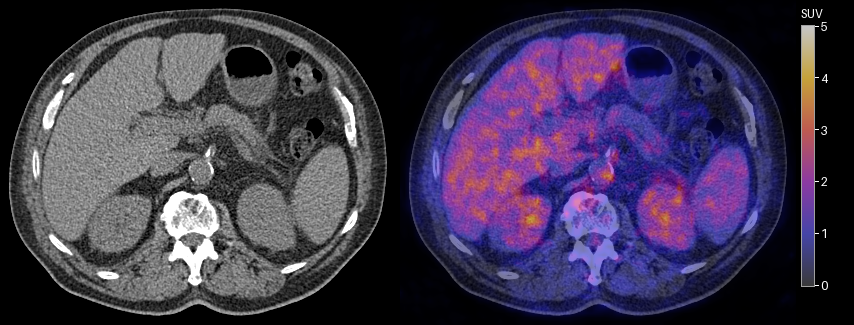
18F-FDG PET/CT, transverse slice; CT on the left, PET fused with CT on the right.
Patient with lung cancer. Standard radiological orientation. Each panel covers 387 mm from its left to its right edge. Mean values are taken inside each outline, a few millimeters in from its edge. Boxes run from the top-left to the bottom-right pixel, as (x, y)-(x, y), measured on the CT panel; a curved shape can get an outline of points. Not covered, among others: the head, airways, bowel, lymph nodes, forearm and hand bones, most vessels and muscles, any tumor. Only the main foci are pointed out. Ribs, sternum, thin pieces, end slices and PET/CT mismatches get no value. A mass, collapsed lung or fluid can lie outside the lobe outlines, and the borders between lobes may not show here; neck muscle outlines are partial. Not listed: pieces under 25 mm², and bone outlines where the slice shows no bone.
Abdominal level.
Outlined structures:
Left kidney: (237, 184)-(292, 250); SUVmean 2.3, similar to the liver
Right kidney: (89, 195)-(150, 251); SUVmean 2.1, similar to the liver
Liver: (42, 32)-(225, 240); SUVmean 2.1
Pancreas: (203, 104)-(264, 162); SUVmean 1.2, below the liver
Spleen: (286, 144)-(348, 244); SUVmean 1.6, below the liver
Stomach: (220, 44)-(278, 107); SUVmean 0.8, well below the liver
Aorta: (188, 158)-(213, 183); SUVmean 1.9, similar to the liver
Inferior vena cava: (151, 151)-(181, 174); SUVmean 1.7, below the liver
Portal and splenic vein: (136, 117)-(204, 134) and (231, 137)-(241, 148); SUVmean 1.9, similar to the liver
Left deep back muscles: (203, 251)-(275, 296); SUVmean 0.8
Right deep back muscles: (120, 258)-(185, 296); SUVmean 0.7
Left psoas: (220, 206)-(231, 234)
Right psoas: (154, 218)-(164, 242)
Vertebrae (parts of two levels): (163, 193)-(217, 261) and (203, 239)-(217, 259) and (180, 245)-(208, 284); SUVmean 1.3
Right ribs: (43, 108)-(53, 128) and (32, 152)-(38, 177) and (49, 235)-(71, 254) and (99, 272)-(118, 277)
Left ribs: (346, 120)-(356, 147) and (342, 212)-(356, 233) and (280, 263)-(304, 273)